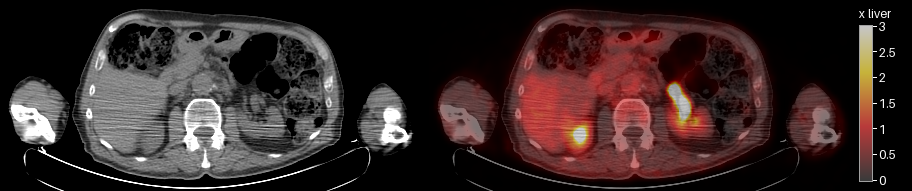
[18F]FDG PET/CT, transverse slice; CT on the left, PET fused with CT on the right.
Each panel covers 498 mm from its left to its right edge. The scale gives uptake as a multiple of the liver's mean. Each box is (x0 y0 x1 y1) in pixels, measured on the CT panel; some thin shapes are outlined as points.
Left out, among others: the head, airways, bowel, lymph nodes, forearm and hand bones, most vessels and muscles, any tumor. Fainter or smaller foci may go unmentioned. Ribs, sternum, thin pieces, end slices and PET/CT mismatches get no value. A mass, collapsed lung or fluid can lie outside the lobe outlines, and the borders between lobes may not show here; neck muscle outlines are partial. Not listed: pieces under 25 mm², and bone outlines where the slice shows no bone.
The slice passes through the abdomen.
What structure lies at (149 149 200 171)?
Right deep back muscles, mean uptake 0.5 times the liver's.
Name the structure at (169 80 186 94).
Inferior vena cava.
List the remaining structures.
Right humerus: (11 104 53 140); mean uptake 0.2 times the liver's
Left kidney: (240 106 284 137); mean uptake 0.9 times the liver's
Right ribs: (95 53 103 69) and (90 85 94 94) and (86 109 91 118) and (100 140 110 148) and (136 158 144 160)
Liver: (94 63 167 152); here 0.9 times the whole liver's mean
Left deep back muscles: (212 145 262 170); mean uptake 0.4 times the liver's
Aorta: (191 74 213 93); mean uptake 0.9 times the liver's
Left psoas: (226 108 237 135)
Stomach: (178 29 244 51); mean uptake 0.7 times the liver's
Right kidney: (142 125 163 152); mean uptake 2.8 times the liver's
Right psoas: (169 109 182 140); mean uptake 0.2 times the liver's
Pancreas: (172 48 200 78); mean uptake 0.7 times the liver's
Vertebrae (parts of two levels): (183 99 224 150) and (212 142 217 146) and (193 143 197 148) and (202 156 208 167); mean uptake 0.8 times the liver's
Left ribs: (325 78 332 90) and (326 98 331 106) and (310 131 319 138) and (270 154 280 156)
On PET there is increased uptake at (142 126 157 144), in or next to the right kidney (peak over 3 x liver, where the scale ends).
There is also increased uptake at (238 83 261 122) (peak over 3 x liver, where the scale ends).